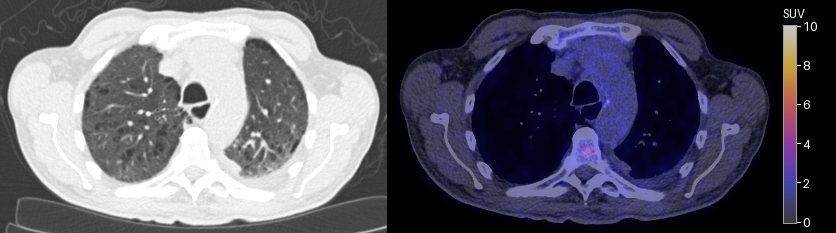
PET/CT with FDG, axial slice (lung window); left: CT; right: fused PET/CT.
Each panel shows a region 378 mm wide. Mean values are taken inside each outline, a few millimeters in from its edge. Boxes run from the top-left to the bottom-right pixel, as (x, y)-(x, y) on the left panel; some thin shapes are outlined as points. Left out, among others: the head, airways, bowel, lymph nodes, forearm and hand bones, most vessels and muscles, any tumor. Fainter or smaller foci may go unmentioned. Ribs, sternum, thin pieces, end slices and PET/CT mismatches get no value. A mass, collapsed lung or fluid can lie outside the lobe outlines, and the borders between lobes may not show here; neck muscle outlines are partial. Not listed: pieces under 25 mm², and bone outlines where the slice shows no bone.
The slice passes through the chest.
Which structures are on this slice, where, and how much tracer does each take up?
Anatomy and uptake:
Upper lobe of the left lung: (226, 38)-(308, 182); mean SUV 0.6
Upper lobe of the right lung: (81, 45)-(191, 182); mean SUV 0.5
Aorta: (198, 54)-(246, 144); mean SUV 1.5
Left paraspinal muscles: (200, 191)-(229, 208); mean SUV 0.8
Right paraspinal muscles: (161, 189)-(188, 205); mean SUV 0.7
Left scapula: outline (334, 123) (345, 124) (346, 132) (337, 134) (333, 138) (333, 148) (328, 160) (305, 183) (301, 193) (295, 196) (303, 181) (328, 155) (331, 146) (330, 129)
Right scapula: outline (43, 113) (56, 114) (56, 140) (65, 156) (80, 170) (90, 187) (84, 186) (80, 174) (59, 152) (53, 138) (53, 126) (40, 119)
Sternum: (162, 22)-(229, 48)
Vertebrae (parts of three levels): (187, 128)-(203, 133) and (178, 132)-(211, 168) and (198, 174)-(213, 182) and (178, 175)-(188, 182) and (177, 179)-(209, 198) and (158, 186)-(174, 196) and (212, 186)-(226, 196); mean SUV 2.4
Right ribs: (140, 28)-(149, 44) and (93, 51)-(112, 71) and (75, 95)-(83, 113) and (75, 132)-(83, 150) and (86, 162)-(100, 177) and outline (172, 164) (175, 167) (174, 175) (155, 194) (117, 193) (120, 189) (142, 185) (159, 177)
Left ribs: (240, 26)-(248, 37) and (272, 41)-(294, 67) and (307, 92)-(314, 113) and (306, 131)-(314, 148) and (289, 163)-(300, 176) and outline (219, 171) (249, 189) (269, 192) (271, 196) (264, 200) (235, 196) (220, 180)